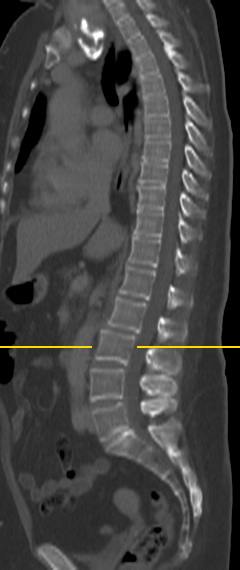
The yellow line on this side view shows where the following axial slice lies.
The line runs through the body of L3.
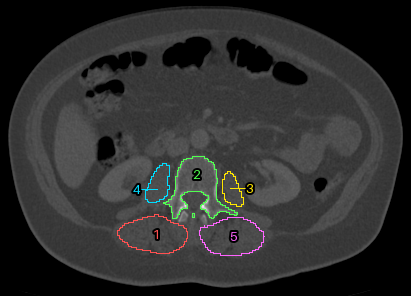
Transverse CT slice, bone window.
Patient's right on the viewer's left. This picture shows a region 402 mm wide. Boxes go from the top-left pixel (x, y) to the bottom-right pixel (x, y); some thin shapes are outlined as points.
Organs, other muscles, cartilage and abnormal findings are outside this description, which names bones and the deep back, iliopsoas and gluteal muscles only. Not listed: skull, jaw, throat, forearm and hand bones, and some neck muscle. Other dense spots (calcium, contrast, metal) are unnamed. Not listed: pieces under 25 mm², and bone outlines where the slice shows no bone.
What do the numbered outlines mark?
1: right paraspinal muscles
2: L3
3: left psoas muscle
4: right psoas muscle
5: left paraspinal muscles
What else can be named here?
Part of L2: (178, 212) to (187, 221) and (201, 215) to (207, 223)